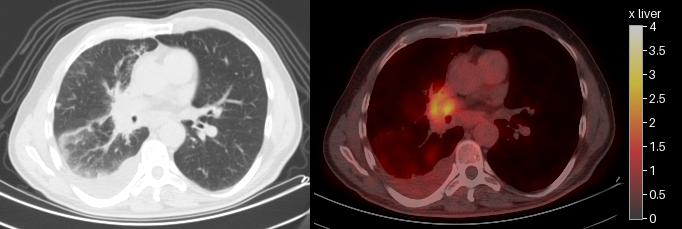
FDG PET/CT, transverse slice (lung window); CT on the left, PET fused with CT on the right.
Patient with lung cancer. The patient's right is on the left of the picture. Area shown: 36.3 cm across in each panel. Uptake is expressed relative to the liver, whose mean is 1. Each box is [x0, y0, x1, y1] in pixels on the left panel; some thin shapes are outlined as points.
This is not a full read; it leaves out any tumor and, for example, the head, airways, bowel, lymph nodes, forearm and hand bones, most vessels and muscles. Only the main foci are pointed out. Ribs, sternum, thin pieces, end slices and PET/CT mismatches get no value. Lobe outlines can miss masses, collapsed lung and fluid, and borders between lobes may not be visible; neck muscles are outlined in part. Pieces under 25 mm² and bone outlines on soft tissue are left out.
Thoracic level.
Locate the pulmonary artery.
At [124, 99, 144, 114] and [209, 128, 215, 134].
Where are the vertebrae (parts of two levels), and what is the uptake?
At [132, 141, 185, 195] and [154, 187, 159, 200]; about 0.7 x liver.
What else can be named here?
Left paraspinal muscles: [161, 187, 193, 204]; about 0.3 x liver
Upper lobe of the right lung: [54, 38, 158, 133]; about 0.4 x liver
Lower lobe of the left lung: [174, 120, 263, 191]; about 0.3 x liver
Right ribs: [65, 40, 90, 69] and [48, 95, 54, 112] and [45, 123, 51, 138] and [51, 149, 61, 169] and outline 139,166 143,174 123,200 110,205 95,206 84,201 75,192 77,189 94,199 110,199 130,184
Pulmonary trunk: [165, 52, 193, 83]; about 0.8 x liver
Right paraspinal muscles: [129, 188, 152, 206]; about 0.5 x liver
Sternum: [140, 24, 172, 35]
Left ribs: [246, 40, 262, 60] and [266, 80, 272, 98] and [264, 117, 270, 137] and outline 258,159 260,161 255,171 242,187 227,196 217,197 211,195 225,194 232,190 and [170, 163, 176, 172]
Upper lobe of the left lung: [156, 28, 266, 137]; about 0.2 x liver
Right scapula: [26, 146, 54, 175]
Lower lobe of the right lung: [55, 118, 149, 178]; about 0.7 x liver
Aorta: [135, 63, 166, 94] and [159, 120, 184, 146]; about 0.8 x liver
A focus of increased uptake lies in the chest, right of the midline, next to the upper lobe of the right lung and the pulmonary artery, at [114, 85, 138, 124]; up to 2.6 x liver.